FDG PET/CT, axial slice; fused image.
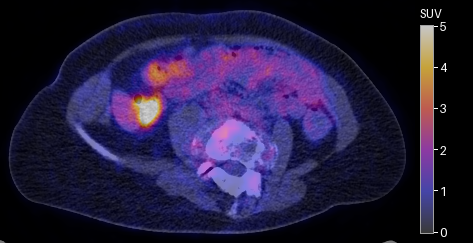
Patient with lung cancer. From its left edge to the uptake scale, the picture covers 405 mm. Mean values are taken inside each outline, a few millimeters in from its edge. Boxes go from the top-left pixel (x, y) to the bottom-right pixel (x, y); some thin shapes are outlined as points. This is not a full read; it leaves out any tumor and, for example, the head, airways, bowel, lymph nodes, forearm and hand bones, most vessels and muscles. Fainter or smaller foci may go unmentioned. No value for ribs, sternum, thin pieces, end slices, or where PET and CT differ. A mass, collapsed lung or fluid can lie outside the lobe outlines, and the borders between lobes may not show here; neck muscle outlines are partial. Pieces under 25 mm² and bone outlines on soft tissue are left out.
Level of the iliac crests.
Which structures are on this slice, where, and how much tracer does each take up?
Liver, (113, 91) to (140, 130), SUVmean 2.0. The aorta is at (247, 111) to (255, 116). Left deep back muscles, (241, 182) to (301, 216), SUVmean 0.7. Right deep back muscles (158, 171) to (224, 210): SUVmean 0.7. Left psoas, (273, 122) to (291, 172), SUVmean 0.7. Right psoas, (169, 105) to (201, 155), SUVmean 0.8. The right ilium is at outline (75, 123) (78, 123) (95, 142) (126, 162) (113, 161) (101, 155) (82, 138) (76, 130). Vertebrae (parts of three levels), (204, 121) to (263, 190) and (198, 163) to (209, 173) and (228, 182) to (257, 195) and (232, 204) to (235, 212), SUVmean 1.3.
Further areas of uptake in the abdomen or pelvis: (135, 99) to (158, 124); peak above SUV 5, the top of the scale.